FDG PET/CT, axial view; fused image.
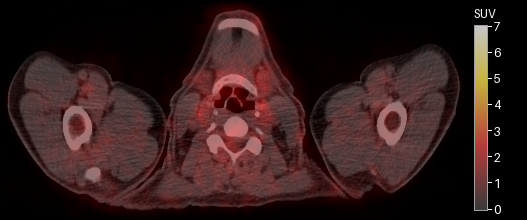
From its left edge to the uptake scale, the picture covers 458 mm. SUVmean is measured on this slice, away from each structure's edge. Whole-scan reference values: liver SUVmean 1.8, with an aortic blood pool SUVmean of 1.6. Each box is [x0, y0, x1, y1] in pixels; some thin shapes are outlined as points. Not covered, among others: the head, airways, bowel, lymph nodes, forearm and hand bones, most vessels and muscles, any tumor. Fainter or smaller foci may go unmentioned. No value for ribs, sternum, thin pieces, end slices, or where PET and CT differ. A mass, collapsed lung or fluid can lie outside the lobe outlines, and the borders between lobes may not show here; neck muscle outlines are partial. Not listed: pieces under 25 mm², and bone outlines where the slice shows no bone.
Level of the middle cervical spine.
Left humerus [377, 101, 405, 146]: SUVmean 1.0. Right humerus, [63, 106, 91, 151], SUVmean 1.0. Right scapula: [83, 167, 99, 181]. Cervical vertebrae (parts of two levels), [223, 116, 247, 135] and [208, 123, 215, 131] and outline 211,135 219,136 225,148 232,153 241,152 252,138 259,139 261,148 256,154 245,148 235,160 232,160 232,156 221,145 216,147 215,152 209,149 208,138, SUVmean 1.5.